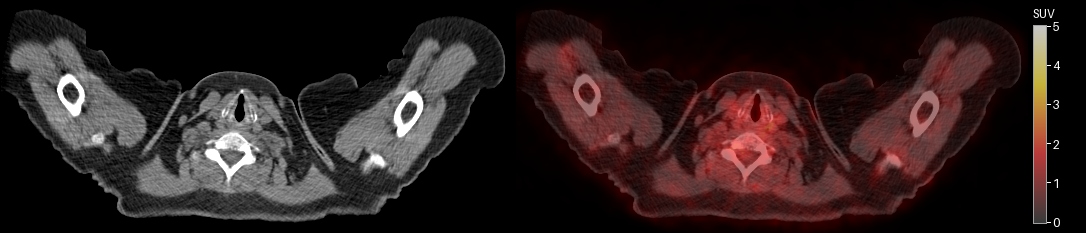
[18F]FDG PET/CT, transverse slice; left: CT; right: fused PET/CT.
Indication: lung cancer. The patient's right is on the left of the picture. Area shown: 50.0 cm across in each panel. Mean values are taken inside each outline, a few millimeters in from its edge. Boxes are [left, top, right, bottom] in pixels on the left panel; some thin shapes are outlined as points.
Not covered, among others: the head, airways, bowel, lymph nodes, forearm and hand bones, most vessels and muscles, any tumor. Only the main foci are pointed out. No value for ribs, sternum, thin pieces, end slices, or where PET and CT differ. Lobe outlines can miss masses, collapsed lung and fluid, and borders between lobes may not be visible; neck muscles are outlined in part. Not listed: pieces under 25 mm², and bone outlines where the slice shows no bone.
The slice passes through the lower neck.
[{"structure": "left deep back muscles (part)", "location": "[235, 165, 263, 189]", "uptake": "SUVmean 1.0"}, {"structure": "right deep back muscles (part)", "location": "[194, 161, 222, 184]", "uptake": "SUVmean 1.1"}, {"structure": "left humerus", "location": "[395, 90, 422, 136]", "uptake": "SUVmean 0.8"}, {"structure": "right humerus", "location": "[57, 74, 83, 115]", "uptake": "SUVmean 0.8"}, {"structure": "left scapula", "location": "[371, 156, 383, 165]"}, {"structure": "right scapula", "location": "[93, 137, 100, 141]"}, {"structure": "vertebra", "location": "outline 228,133 242,136 251,144 250,152 254,156 254,161 241,164 228,181 223,167 206,155 206,150 213,148 229,167 239,162 246,155 242,149 215,147 213,141 206,143", "uptake": "SUVmean 1.6"}]